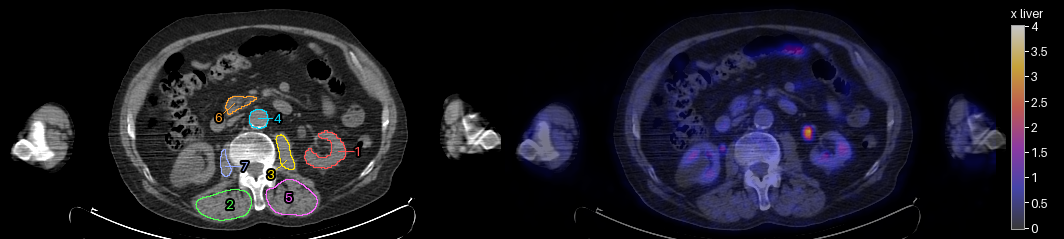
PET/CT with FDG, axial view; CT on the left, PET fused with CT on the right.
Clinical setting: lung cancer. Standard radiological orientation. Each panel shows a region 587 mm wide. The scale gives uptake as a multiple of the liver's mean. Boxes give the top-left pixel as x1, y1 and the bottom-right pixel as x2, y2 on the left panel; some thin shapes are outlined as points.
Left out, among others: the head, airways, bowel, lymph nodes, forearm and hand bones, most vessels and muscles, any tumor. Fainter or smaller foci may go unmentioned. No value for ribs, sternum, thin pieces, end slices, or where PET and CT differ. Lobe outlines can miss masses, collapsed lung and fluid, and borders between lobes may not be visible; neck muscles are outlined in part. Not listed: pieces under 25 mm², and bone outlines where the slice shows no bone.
Abdominal level.
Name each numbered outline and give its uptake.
1: left kidney, about 1.0 x liver
2: right paraspinal muscles, about 0.3 x liver
3: left psoas muscle, about 0.3 x liver
4: aorta, about 0.6 x liver
5: left paraspinal muscles, about 0.3 x liver
6: pancreas, about 0.7 x liver
7: right psoas muscle
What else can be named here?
Right kidney: x1=172 y1=142 x2=215 y2=184
IVC: x1=227 y1=116 x2=236 y2=126
Left humerus: x1=464 y1=119 x2=479 y2=144
Right humerus: x1=29 y1=128 x2=53 y2=160
Vertebrae (parts of two levels): x1=230 y1=132 x2=275 y2=186 and x1=239 y1=170 x2=246 y2=187 and x1=243 y1=175 x2=267 y2=210; about 0.7 x liver
Right rib: x1=144 y1=167 x2=150 y2=179
Left rib: x1=361 y1=161 x2=373 y2=175
There is increased uptake at x1=300 y1=127 x2=306 y2=138 (up to 3.3 x liver).